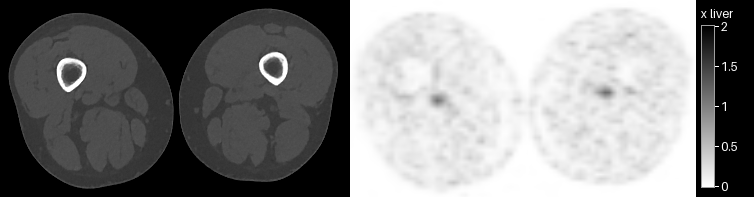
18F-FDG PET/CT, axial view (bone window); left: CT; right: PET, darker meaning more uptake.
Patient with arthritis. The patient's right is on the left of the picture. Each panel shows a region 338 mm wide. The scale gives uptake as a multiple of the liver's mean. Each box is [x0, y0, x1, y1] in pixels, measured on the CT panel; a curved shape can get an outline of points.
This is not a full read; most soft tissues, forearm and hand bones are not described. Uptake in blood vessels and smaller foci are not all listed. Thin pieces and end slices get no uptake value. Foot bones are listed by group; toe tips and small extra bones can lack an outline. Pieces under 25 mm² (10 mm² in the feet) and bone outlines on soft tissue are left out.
Thighs.
Left femur [258, 50, 288, 85]: mean uptake 0.1 times the liver's. Right femur, [56, 57, 87, 92], mean uptake 0.1 times the liver's.